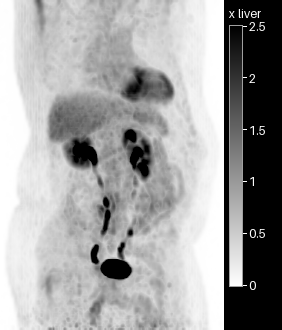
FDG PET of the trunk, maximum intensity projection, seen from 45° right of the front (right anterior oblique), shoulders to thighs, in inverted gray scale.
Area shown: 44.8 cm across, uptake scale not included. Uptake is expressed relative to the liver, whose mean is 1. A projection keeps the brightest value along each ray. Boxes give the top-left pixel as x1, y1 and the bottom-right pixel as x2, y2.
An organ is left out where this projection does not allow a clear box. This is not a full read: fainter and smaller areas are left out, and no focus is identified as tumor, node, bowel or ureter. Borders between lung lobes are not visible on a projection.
[{"structure": "heart", "location": "x1=98 y1=67 x2=175 y2=110", "uptake": "peak above 2.5 times the liver's mean, the top of the scale"}, {"structure": "liver", "location": "x1=46 y1=90 x2=164 y2=150", "uptake": "projected value about 1.2 x the liver's mean"}, {"structure": "left kidney", "location": "x1=117 y1=127 x2=159 y2=190", "uptake": "peak above 2.5 times the liver's mean, the top of the scale"}, {"structure": "right kidney", "location": "x1=62 y1=140 x2=100 y2=175", "uptake": "peak above 2.5 times the liver's mean, the top of the scale"}, {"structure": "urinary bladder", "location": "x1=89 y1=244 x2=133 y2=280", "uptake": "peak above 2.5 times the liver's mean, the top of the scale"}]
A focus of increased uptake lies in the right arm or shoulder, at x1=35 y1=0 x2=42 y2=8; peak uptake 1.6 times the liver's mean.
Further increased uptake at x1=100 y1=209 x2=110 y2=235, x1=117 y1=242 x2=125 y2=258 and x1=102 y1=197 x2=110 y2=208 (brightest of these: peak above 2.5 times the liver's mean, the top of the scale) lies outside the named organs, though on this projection it may overlap them. There is also increased uptake at x1=127 y1=229 x2=133 y2=235 on this projection (peak above 2.5 times the liver's mean, the top of the scale).